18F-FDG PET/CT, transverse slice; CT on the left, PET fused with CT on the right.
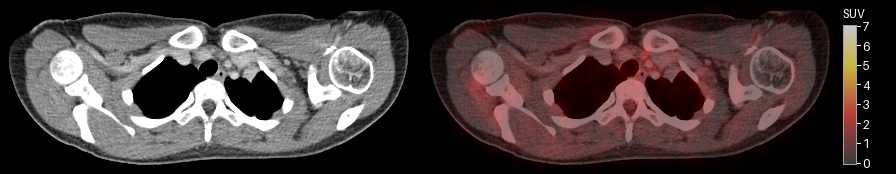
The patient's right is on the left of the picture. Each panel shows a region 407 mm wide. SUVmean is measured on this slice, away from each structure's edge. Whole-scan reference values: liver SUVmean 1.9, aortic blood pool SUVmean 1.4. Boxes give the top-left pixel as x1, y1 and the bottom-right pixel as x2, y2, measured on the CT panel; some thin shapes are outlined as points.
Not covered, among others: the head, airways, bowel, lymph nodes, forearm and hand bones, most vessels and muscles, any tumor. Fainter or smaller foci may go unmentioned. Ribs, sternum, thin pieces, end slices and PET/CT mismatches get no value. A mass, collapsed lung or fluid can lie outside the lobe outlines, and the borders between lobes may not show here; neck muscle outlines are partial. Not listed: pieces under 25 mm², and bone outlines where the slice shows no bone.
Level of the thoracic inlet.
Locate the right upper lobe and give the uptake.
At x1=134 y1=58 x2=203 y2=117; SUVmean 0.5, well below the liver.
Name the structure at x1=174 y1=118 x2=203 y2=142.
Right deep back muscles, SUVmean 0.8.
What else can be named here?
Left humerus: x1=329 y1=47 x2=372 y2=93; SUVmean 0.4
Right humerus: x1=50 y1=50 x2=82 y2=85; SUVmean 0.8
Vertebrae (parts of two levels): x1=194 y1=80 x2=224 y2=97 and x1=177 y1=100 x2=204 y2=123 and x1=214 y1=103 x2=239 y2=125 and x1=205 y1=123 x2=210 y2=140
Left upper lobe: x1=225 y1=72 x2=281 y2=119; SUVmean 0.5, well below the liver
Left ribs: x1=259 y1=63 x2=276 y2=82 and outline 226,96 237,109 248,117 255,117 262,121 273,120 276,121 275,125 262,130 242,121 226,105 and x1=282 y1=100 x2=292 y2=111
Right scapula: x1=64 y1=73 x2=102 y2=141; SUVmean 1.0
Right clavicle: x1=168 y1=27 x2=201 y2=47; SUVmean 1.0
Left deep back muscles: x1=213 y1=120 x2=239 y2=142; SUVmean 0.8
Right ribs: x1=142 y1=57 x2=163 y2=74 and x1=123 y1=90 x2=132 y2=103 and outline 191,94 193,96 191,104 185,106 176,118 166,122 155,126 145,126 134,122 131,117 161,120 172,115
Left clavicle: x1=223 y1=31 x2=258 y2=51; SUVmean 1.0
Left scapula: x1=308 y1=66 x2=343 y2=104 and x1=337 y1=105 x2=362 y2=129; SUVmean 0.8